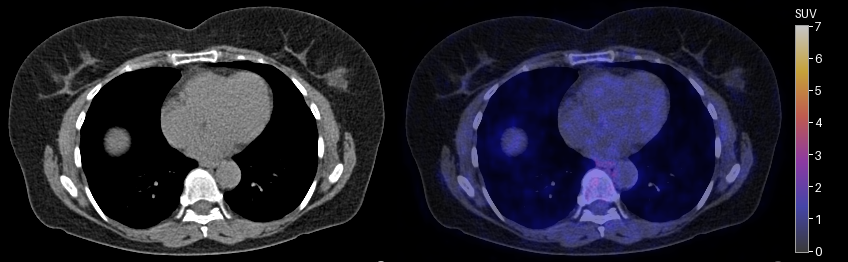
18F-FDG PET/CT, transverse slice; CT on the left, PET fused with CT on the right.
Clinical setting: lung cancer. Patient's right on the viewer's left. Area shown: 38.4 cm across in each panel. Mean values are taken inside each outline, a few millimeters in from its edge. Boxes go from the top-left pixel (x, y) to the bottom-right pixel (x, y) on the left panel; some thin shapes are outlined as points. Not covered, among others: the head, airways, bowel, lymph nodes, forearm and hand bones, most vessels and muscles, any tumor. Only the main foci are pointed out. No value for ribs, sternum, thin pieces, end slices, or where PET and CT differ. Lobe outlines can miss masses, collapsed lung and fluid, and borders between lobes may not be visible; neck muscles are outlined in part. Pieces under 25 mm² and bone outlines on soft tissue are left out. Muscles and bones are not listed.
The slice passes through the chest.
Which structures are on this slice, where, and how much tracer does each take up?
Outlined structures:
- Left lower lobe: (225, 123) to (316, 220); SUVmean 0.5
- Right lower lobe: (80, 132) to (196, 228); SUVmean 0.6
- Right middle lobe: (82, 67) to (179, 142); SUVmean 0.5
- Left upper lobe: outline (235, 61) (265, 64) (279, 70) (301, 93) (315, 122) (302, 123) (268, 145) (257, 140) (271, 120) (274, 92) (271, 84) (253, 69) (219, 65); SUVmean 0.3
- Myocardium: outline (243, 70) (258, 73) (267, 81) (271, 114) (264, 131) (253, 142) (234, 148) (232, 144) (250, 135) (262, 120) (265, 98) (260, 84) (250, 77) (235, 80) (228, 89) (221, 111) (207, 125) (205, 118) (223, 84); SUVmean 0.9
- Left atrium: (189, 129) to (231, 157); SUVmean 0.9
- Right atrium: (159, 103) to (201, 146); SUVmean 0.8
- Left ventricle: (208, 78) to (264, 143); SUVmean 1.0
- Right ventricle: (179, 70) to (231, 120); SUVmean 1.0
- Aorta: (215, 161) to (241, 188); SUVmean 1.1